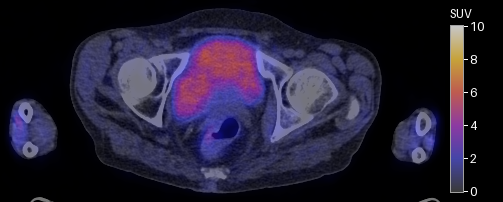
PET/CT with FDG, axial view; fused image.
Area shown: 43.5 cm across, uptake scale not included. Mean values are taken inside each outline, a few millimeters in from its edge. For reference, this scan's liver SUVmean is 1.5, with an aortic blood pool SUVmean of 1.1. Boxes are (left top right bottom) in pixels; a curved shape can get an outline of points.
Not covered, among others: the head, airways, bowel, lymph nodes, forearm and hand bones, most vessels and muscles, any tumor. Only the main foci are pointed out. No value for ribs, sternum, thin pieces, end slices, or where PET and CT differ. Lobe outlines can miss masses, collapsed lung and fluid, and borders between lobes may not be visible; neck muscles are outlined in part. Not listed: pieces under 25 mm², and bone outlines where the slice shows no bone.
The slice passes through the pelvis.
| Structure | Location | Uptake |
|---|---|---|
| urinary bladder | (178 39 260 110) | peak SUV 6.0 in this picture |
| left femoral artery | (295 49 303 57) | - |
| right external iliac or femoral artery | (153 39 161 46) | - |
| left femoral vein | (282 49 294 57) | - |
| right external iliac or femoral vein | (162 41 172 51) | - |
| left gluteus maximus | (239 129 351 177) | SUVmean 0.7 |
| right gluteus maximus | outline 90,113 103,116 138,138 183,159 194,170 194,175 185,177 162,171 119,154 96,126 | SUVmean 0.7 |
| right gluteus medius | (75 50 106 112) | SUVmean 0.9 |
| right gluteus minimus | outline 102,55 106,55 104,75 123,101 123,108 107,97 96,83 96,67 | SUVmean 0.8 |
| left iliopsoas | (304 53 331 69) | SUVmean 0.8 |
| right iliopsoas | (122 33 154 54) | SUVmean 0.8 |
| left hip bone around the acetabulum | outline 256,49 291,67 291,77 281,85 281,98 289,107 292,104 312,115 306,123 274,141 270,136 275,129 278,105 272,81 259,72 | SUVmean 1.1 |
| right ilium, acetabulum and superior pubic ramus | (122 52 189 126) | SUVmean 0.7 |
| coccyx or lowest sacrum | (205 167 224 177) | - |
| left femur | (286 68 339 116) and (346 98 360 119) | SUVmean 0.4 |
| right femur | (117 57 156 98) | SUVmean 0.4 |